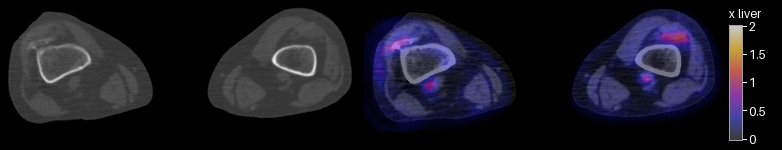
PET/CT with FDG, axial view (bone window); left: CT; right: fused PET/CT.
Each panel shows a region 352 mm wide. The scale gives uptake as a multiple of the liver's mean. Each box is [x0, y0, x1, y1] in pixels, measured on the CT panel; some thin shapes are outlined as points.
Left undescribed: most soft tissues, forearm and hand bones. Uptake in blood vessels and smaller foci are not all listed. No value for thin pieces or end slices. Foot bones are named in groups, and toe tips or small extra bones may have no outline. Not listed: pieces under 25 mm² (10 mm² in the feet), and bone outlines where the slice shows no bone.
Thigh level.
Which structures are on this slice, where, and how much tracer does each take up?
Anatomy and uptake:
Left femur: [271, 44, 316, 76]; mean uptake 0.1 times the liver's
Right femur: [27, 39, 91, 83]; mean uptake 0.1 times the liver's
Focal uptake in the left thigh, next to the left femur, at [299, 33, 322, 41]: peak uptake 1.1 times the liver's mean. A blood vessel, other physiologic uptake, inflammation or a lesion can look like this.